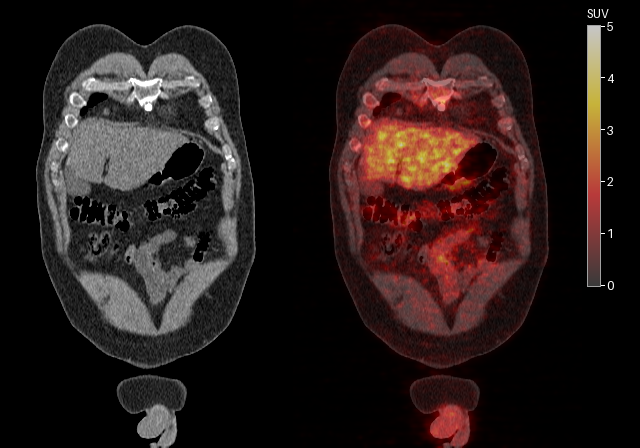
FDG PET/CT, coronal view; left: CT; right: fused PET/CT.
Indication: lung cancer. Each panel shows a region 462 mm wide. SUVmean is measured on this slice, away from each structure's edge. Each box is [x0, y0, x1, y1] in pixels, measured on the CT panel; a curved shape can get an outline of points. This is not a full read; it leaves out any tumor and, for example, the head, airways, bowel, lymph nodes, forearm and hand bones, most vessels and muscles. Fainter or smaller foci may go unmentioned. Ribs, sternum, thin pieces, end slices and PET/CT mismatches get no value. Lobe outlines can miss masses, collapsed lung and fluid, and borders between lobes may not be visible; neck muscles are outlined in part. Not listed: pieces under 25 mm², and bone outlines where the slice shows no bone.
The plane lies in the front part of the trunk.
[{"structure": "gallbladder", "location": "[65, 172, 89, 196]", "uptake": "SUVmean about 1.1, below the liver"}, {"structure": "liver", "location": "[65, 118, 187, 190]", "uptake": "SUVmean about 2.5"}, {"structure": "right middle lobe", "location": "[87, 96, 105, 106] and [80, 109, 86, 113]"}, {"structure": "stomach", "location": "[147, 141, 204, 186]", "uptake": "SUVmean about 0.6; in or next to it: peak SUV 4.2 in this picture"}, {"structure": "sternum", "location": "[133, 79, 159, 110]"}, {"structure": "right ribs", "location": "[82, 82, 85, 85] and [70, 94, 84, 106] and [65, 114, 76, 125] and [56, 139, 59, 147]"}]